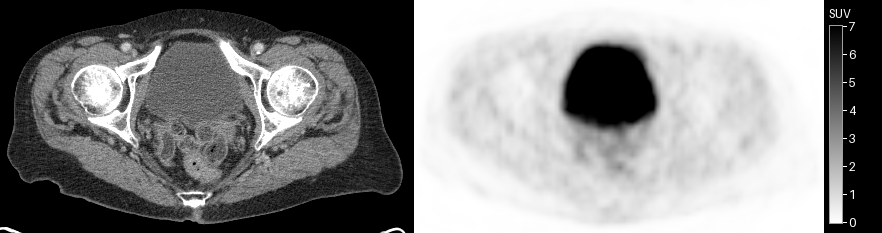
18F-FDG PET/CT, transverse slice; left: CT; right: PET, darker meaning more uptake.
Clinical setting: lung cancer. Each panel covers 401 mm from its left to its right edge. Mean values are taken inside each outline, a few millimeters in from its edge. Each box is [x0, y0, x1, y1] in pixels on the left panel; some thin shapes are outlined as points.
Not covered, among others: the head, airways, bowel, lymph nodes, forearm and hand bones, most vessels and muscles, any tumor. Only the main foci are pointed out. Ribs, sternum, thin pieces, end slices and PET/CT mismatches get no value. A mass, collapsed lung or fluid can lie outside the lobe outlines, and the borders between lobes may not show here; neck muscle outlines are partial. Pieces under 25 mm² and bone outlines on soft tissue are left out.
Pelvis.
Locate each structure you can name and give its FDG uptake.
Urinary bladder, [146, 42, 242, 115], peak above SUV 7, the top of the scale. Left femoral artery at [254, 42, 263, 52]. Right femoral artery: [121, 42, 129, 51]. The left femoral vein is at [250, 49, 256, 57]. Right femoral vein: [129, 49, 136, 55]. Left gluteus maximus outline 351,124 357,129 356,145 340,160 236,202 227,202 221,197 230,184 264,159 279,155 301,142 331,135: SUVmean 1.0. The right gluteus maximus is at outline 46,130 99,142 133,159 159,179 173,196 173,202 160,205 95,174 68,152 50,145 44,135, SUVmean 1.0. Left gluteus medius: [331, 115, 346, 129]. Right gluteus medius [32, 73, 59, 126]: SUVmean 1.2. The left gluteus minimus is at [326, 84, 333, 106]. Right gluteus minimus at [52, 87, 71, 117]. Left iliopsoas, [264, 44, 296, 66], SUVmean 1.1. Right iliopsoas [89, 44, 120, 60]: SUVmean 1.0. The left hip bone around the acetabulum is at outline 220,39 228,42 241,58 268,70 271,77 260,82 260,97 267,109 300,118 294,125 277,132 259,149 255,144 261,134 261,116 254,84 229,65 218,46, SUVmean 1.2. Right hip bone around the acetabulum outline 157,46 160,46 160,52 153,68 137,79 134,89 128,119 129,129 136,138 132,145 111,129 93,123 90,118 120,109 129,94 129,84 115,74 115,67 145,58: SUVmean 0.9. The coccyx or lowest sacrum is at [183, 192, 205, 206]. Left femur, [267, 65, 318, 116], SUVmean 0.6. The right femur is at [71, 64, 122, 116], SUVmean 0.5.
On PET there is increased uptake at [149, 43, 243, 133], in or next to the urinary bladder (peak above SUV 7, the top of the scale).